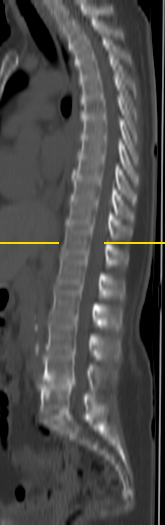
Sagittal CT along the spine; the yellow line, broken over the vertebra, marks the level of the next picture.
The line runs through the body of T12.
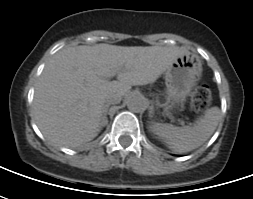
Transverse CT slice, soft-tissue window.
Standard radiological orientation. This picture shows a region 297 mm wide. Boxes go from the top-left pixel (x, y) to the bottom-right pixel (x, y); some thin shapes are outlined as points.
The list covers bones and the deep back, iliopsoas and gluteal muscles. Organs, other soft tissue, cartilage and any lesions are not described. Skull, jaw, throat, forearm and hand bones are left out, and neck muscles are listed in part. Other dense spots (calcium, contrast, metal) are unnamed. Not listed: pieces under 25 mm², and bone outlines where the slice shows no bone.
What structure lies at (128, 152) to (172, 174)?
Left deep back muscles.
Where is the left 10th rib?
At (208, 132) to (218, 145).
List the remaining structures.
T12 vertebra: (106, 112) to (140, 156)
Right 11th rib: (61, 148) to (74, 154)
Right 9th rib: (28, 88) to (32, 102)
Right 12th rib: (101, 136) to (108, 143)
Right 7th rib: (51, 43) to (62, 53)
Right deep back muscles: (73, 149) to (118, 169)
Left 9th rib: (222, 98) to (225, 112)
Right 8th rib: (37, 64) to (42, 75)
Right 10th rib: (32, 124) to (42, 138)
Left 12th rib: (142, 138) to (148, 146)
Left 8th rib: (215, 71) to (220, 82)
Left 7th rib: (198, 48) to (208, 59)
Left 11th rib: (176, 156) to (190, 160)